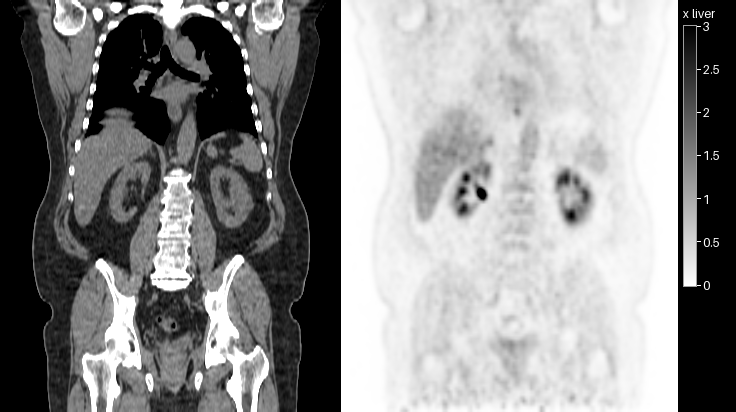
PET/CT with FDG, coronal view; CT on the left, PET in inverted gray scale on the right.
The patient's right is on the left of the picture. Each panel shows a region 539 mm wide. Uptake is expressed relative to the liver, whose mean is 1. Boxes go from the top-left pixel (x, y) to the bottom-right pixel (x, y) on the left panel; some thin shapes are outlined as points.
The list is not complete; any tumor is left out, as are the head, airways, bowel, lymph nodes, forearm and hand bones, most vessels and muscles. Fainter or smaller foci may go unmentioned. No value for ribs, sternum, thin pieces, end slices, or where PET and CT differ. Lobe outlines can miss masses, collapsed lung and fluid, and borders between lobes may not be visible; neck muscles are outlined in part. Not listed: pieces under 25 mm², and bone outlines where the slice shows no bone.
The plane lies in the middle of the trunk.
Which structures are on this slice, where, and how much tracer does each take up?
[{"structure": "right adrenal gland", "location": "(149, 147) to (155, 158)"}, {"structure": "left kidney", "location": "(210, 165) to (252, 227)", "uptake": "mean uptake 1.4 times the liver's"}, {"structure": "right kidney", "location": "(109, 162) to (150, 224)", "uptake": "mean uptake 1.6 times the liver's"}, {"structure": "liver", "location": "(74, 109) to (151, 227)", "uptake": "mean uptake on this slice 1.1 times the whole liver's mean"}, {"structure": "left lower lobe", "location": "(197, 78) to (257, 139)", "uptake": "mean uptake 0.3 times the liver's"}, {"structure": "right lower lobe", "location": "(86, 78) to (168, 143)", "uptake": "mean uptake 0.4 times the liver's"}, {"structure": "left upper lobe", "location": "(182, 16) to (244, 80)", "uptake": "mean uptake 0.3 times the liver's"}, {"structure": "right upper lobe", "location": "(98, 12) to (162, 77)", "uptake": "mean uptake 0.3 times the liver's"}, {"structure": "spleen", "location": "(230, 134) to (262, 171) and (206, 144) to (216, 158) and (218, 134) to (222, 136)", "uptake": "mean uptake 0.7 times the liver's"}, {"structure": "left atrium", "location": "(163, 84) to (185, 99)"}, {"structure": "aorta", "location": "(176, 109) to (196, 161) and (176, 41) to (195, 61)", "uptake": "mean uptake 0.8 times the liver's"}, {"structure": "pulmonary artery", "location": "(190, 62) to (209, 74)"}, {"structure": "left gluteus medius", "location": "(234, 265) to (268, 342)", "uptake": "mean uptake 0.4 times the liver's"}, {"structure": "right gluteus medius", "location": "(72, 268) to (102, 361)", "uptake": "mean uptake 0.4 times the liver's"}, {"structure": "left gluteus minimus", "location": "outline (229, 293) (233, 293) (240, 320) (248, 331) (250, 337) (249, 345) (242, 339) (238, 328) (234, 324) (232, 315) (228, 311)", "uptake": "mean uptake 0.3 times the liver's"}, {"structure": "right gluteus minimus", "location": "outline (106, 293) (111, 297) (113, 306) (112, 320) (102, 334) (102, 339) (96, 349) (93, 349) (92, 352) (87, 352) (88, 346) (97, 333) (98, 325) (100, 324) (103, 314) (103, 300)", "uptake": "mean uptake 0.5 times the liver's"}, {"structure": "left iliopsoas", "location": "(192, 197) to (223, 289)", "uptake": "mean uptake 0.4 times the liver's"}, {"structure": "right iliopsoas", "location": "(112, 197) to (159, 296)", "uptake": "mean uptake 0.4 times the liver's"}, {"structure": "left ilium and acetabulum", "location": "(205, 256) to (243, 367)", "uptake": "mean uptake 0.4 times the liver's"}, {"structure": "left inferior pubic (ischiopubic) ramus and ischium", "location": "(194, 371) to (202, 389)"}, {"structure": "right ilium and acetabulum", "location": "outline (98, 259) (102, 259) (110, 268) (114, 278) (114, 286) (122, 293) (122, 296) (132, 297) (132, 330) (138, 343) (140, 367) (137, 367) (136, 364) (127, 364) (128, 356) (133, 350) (129, 349) (126, 342) (123, 342) (122, 339) (105, 339) (106, 331) (112, 324) (115, 306) (107, 281) (102, 272) (99, 271) (99, 268) (96, 267)", "uptake": "mean uptake 0.5 times the liver's"}, {"structure": "right inferior pubic (ischiopubic) ramus and ischium", "location": "(145, 375) to (152, 389)"}, {"structure": "sacrum", "location": "(155, 281) to (187, 289)"}, {"structure": "left clavicle", "location": "(218, 3) to (227, 11)"}, {"structure": "right clavicle", "location": "(111, 3) to (120, 11)"}, {"structure": "left femur", "location": "(216, 334) to (268, 411)", "uptake": "mean uptake 0.3 times the liver's"}, {"structure": "right femur", "location": "(82, 334) to (130, 411)", "uptake": "mean uptake 0.4 times the liver's"}, {"structure": "left humerus", "location": "(252, 0) to (283, 30)", "uptake": "mean uptake 0.2 times the liver's"}, {"structure": "right humerus", "location": "(54, 0) to (85, 33)", "uptake": "mean uptake 0.3 times the liver's"}, {"structure": "left scapula", "location": "(236, 6) to (244, 15) and (256, 28) to (262, 33)"}, {"structure": "right scapula", "location": "(93, 9) to (102, 21)"}, {"structure": "vertebrae (parts of 9 levels)", "location": "(161, 0) to (181, 8) and (163, 9) to (180, 24) and (168, 25) to (173, 27) and (172, 169) to (180, 174) and (164, 175) to (190, 196) and (162, 197) to (191, 217) and (158, 218) to (189, 236) and (157, 240) to (189, 258) and (154, 259) to (187, 277)", "uptake": "mean uptake 0.6 times the liver's"}, {"structure": "right ribs", "location": "(128, 6) to (159, 15) and (108, 22) to (117, 30) and (99, 34) to (105, 43) and (96, 47) to (100, 55) and (93, 62) to (97, 74) and (90, 84) to (95, 93) and (86, 100) to (91, 108) and (83, 119) to (87, 130) and (75, 140) to (79, 152) and (69, 165) to (73, 174) and (68, 194) to (72, 202)"}, {"structure": "left ribs", "location": "(183, 6) to (212, 18) and (222, 22) to (231, 30) and (234, 34) to (239, 43) and (242, 50) to (246, 58) and (244, 66) to (249, 74) and (247, 84) to (251, 96) and (251, 106) to (256, 114) and (256, 122) to (261, 130) and (262, 144) to (266, 155) and (268, 169) to (271, 177) and (268, 194) to (270, 199)"}]
On PET there is increased uptake at (217, 172) to (227, 183), (225, 209) to (234, 221) and (241, 190) to (246, 199), in or next to the left kidney (brightest of these: peak over 3 x liver, where the scale ends). Increased uptake in or close to the right kidney lies at (117, 187) to (125, 199), (118, 203) to (126, 214) and (135, 187) to (145, 199); brightest of these: peak over 3 x liver, where the scale ends.